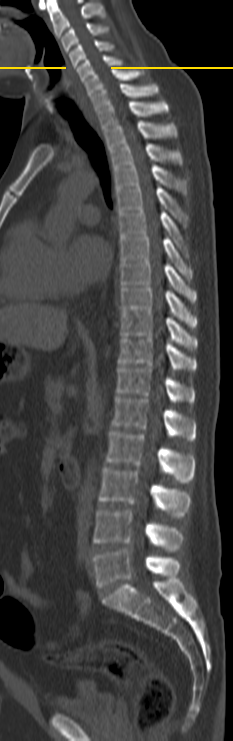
Sagittal CT along the spine; the yellow line, broken over the vertebra, marks the level of the next picture.
The slice is at C5.
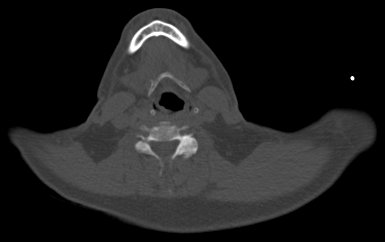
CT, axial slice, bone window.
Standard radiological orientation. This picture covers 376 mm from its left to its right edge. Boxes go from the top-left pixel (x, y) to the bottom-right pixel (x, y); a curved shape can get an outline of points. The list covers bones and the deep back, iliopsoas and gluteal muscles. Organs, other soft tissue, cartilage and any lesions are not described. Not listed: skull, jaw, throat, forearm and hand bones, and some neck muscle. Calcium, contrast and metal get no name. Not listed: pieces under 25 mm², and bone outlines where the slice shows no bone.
Labeled structures:
- C5 vertebra: (136, 124) to (196, 157)
- Part of C6: (182, 141) to (187, 145)
- Left deep back muscles (part): (174, 161) to (199, 188)
- Right deep back muscles (part): (133, 169) to (153, 185)